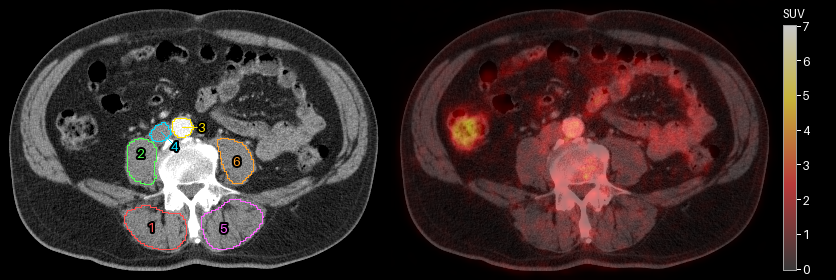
18F-FDG PET/CT, transverse slice; left: CT; right: fused PET/CT.
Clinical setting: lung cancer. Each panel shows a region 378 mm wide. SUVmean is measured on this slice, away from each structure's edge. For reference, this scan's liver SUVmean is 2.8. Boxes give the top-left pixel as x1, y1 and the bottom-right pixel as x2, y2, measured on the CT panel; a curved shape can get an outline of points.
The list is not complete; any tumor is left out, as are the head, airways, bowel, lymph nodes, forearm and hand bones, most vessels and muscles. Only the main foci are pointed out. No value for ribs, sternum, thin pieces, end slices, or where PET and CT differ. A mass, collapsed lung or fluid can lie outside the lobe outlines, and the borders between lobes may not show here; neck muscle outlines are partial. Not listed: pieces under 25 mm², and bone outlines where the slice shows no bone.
Abdominal level.
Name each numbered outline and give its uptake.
1: right deep back muscles, SUVmean 0.8
2: right psoas, SUVmean 0.9
3: aorta, SUVmean 2.9, similar to the liver
4: inferior vena cava, SUVmean 1.8, below the liver
5: left deep back muscles, SUVmean 0.8
6: left psoas, SUVmean 0.9
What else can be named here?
Vertebrae (parts of two levels): x1=181 y1=138 x2=191 y2=141 and outline 197,139 216,150 216,180 236,192 223,195 210,206 208,198 197,199 194,218 199,241 191,237 191,210 182,198 174,199 173,209 164,208 163,194 144,198 164,188 158,172 160,162 178,147 192,142 196,144 and x1=163 y1=139 x2=171 y2=148 and x1=175 y1=198 x2=182 y2=209 and x1=200 y1=198 x2=206 y2=206; SUVmean 2.1
Further areas of uptake in the abdomen or pelvis: x1=73 y1=121 x2=81 y2=133; peak SUV 5.1 in this picture.